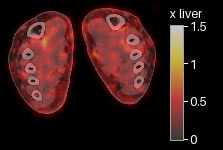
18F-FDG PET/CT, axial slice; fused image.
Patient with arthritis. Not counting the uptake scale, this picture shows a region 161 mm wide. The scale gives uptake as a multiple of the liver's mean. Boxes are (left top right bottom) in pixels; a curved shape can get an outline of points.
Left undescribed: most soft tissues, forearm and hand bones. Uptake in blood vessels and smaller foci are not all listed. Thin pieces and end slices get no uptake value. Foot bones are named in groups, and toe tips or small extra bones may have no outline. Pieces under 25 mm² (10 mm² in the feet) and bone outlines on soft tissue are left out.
The slice passes through the ankles or feet.
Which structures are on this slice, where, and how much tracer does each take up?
The left metatarsal bones are at (127 34 145 88) and (106 14 125 30), mean uptake 0.2 times the liver's. Right metatarsal bones, (21 47 42 100) and (27 21 45 39), mean uptake 0.1 times the liver's.